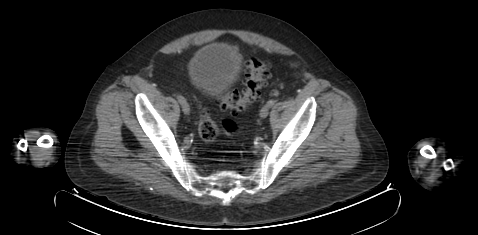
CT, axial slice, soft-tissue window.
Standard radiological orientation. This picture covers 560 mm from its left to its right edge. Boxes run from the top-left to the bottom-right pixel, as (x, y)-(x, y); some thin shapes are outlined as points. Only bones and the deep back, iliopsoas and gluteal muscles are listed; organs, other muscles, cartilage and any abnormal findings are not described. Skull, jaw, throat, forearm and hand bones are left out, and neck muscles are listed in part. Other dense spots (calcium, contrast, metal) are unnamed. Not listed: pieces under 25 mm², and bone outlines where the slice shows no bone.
Pelvic level.
On this slice:
- Left iliac bone: outline (311, 97) (315, 101) (314, 119) (307, 135) (269, 185) (263, 188) (263, 165) (268, 154) (286, 126)
- Right iliac bone: outline (138, 94) (145, 96) (171, 132) (188, 174) (188, 179) (183, 184) (143, 130) (136, 113) (135, 98)
- Sacrum: (185, 162)-(263, 202)
- Left paraspinal muscles: (238, 194)-(251, 203)
- Right paraspinal muscles: (202, 196)-(218, 203)
- Left gluteus maximus: outline (342, 161) (349, 161) (349, 167) (330, 178) (291, 189) (274, 198) (264, 197) (271, 188) (298, 170)
- Right gluteus maximus: outline (97, 148) (108, 156) (155, 169) (181, 186) (193, 199) (187, 201) (157, 193) (105, 171) (97, 163)
- Left gluteus medius: (295, 99)-(356, 164)
- Right gluteus medius: (96, 96)-(132, 157)
- Left gluteus minimus: outline (326, 97) (334, 100) (328, 123) (315, 140) (301, 148) (302, 142) (317, 121) (320, 103)
- Right gluteus minimus: outline (121, 93) (128, 95) (133, 117) (152, 144) (153, 152) (141, 145) (125, 125) (119, 106)
- Left iliopsoas muscle: outline (310, 81) (316, 81) (319, 89) (304, 100) (281, 129) (275, 129) (269, 118) (270, 107) (291, 98)
- Right iliopsoas muscle: outline (135, 79) (150, 84) (163, 95) (175, 100) (178, 112) (171, 125) (165, 122) (144, 94) (130, 86) (130, 82)